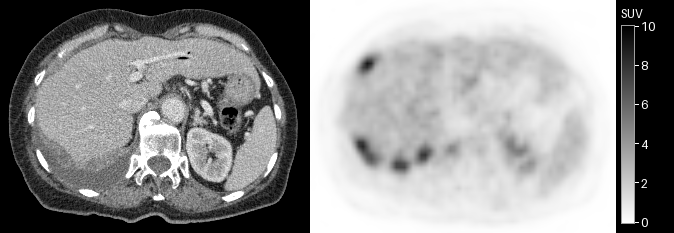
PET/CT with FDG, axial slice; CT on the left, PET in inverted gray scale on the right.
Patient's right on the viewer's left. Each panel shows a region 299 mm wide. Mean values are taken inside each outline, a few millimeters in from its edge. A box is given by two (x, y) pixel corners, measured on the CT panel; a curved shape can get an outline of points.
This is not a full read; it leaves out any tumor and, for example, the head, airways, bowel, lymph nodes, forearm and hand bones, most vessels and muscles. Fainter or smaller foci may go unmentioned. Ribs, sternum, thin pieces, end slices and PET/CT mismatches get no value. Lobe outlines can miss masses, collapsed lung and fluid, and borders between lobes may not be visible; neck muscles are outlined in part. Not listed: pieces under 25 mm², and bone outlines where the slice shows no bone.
The slice passes through the abdomen.
[{"structure": "left adrenal", "location": "(194, 108)-(205, 124)"}, {"structure": "left kidney", "location": "(186, 128)-(231, 181)", "uptake": "mean SUV 3.2"}, {"structure": "liver", "location": "(35, 36)-(257, 164)", "uptake": "mean SUV 2.6 outside the foci"}, {"structure": "spleen", "location": "(225, 106)-(276, 190)", "uptake": "mean SUV 2.4"}, {"structure": "stomach with its contents", "location": "(225, 73)-(259, 104)", "uptake": "mean SUV 2.1"}, {"structure": "aorta", "location": "(161, 97)-(185, 122)", "uptake": "mean SUV 2.0"}, {"structure": "IVC", "location": "(123, 93)-(147, 112)", "uptake": "mean SUV 1.8"}, {"structure": "portal or splenic vein", "location": "(129, 59)-(154, 81) and (201, 100)-(213, 115)"}, {"structure": "left paraspinal muscles", "location": "(165, 185)-(214, 209)", "uptake": "mean SUV 1.2"}, {"structure": "right paraspinal muscles", "location": "(108, 182)-(153, 204)", "uptake": "mean SUV 1.1"}, {"structure": "vertebrae (parts of three levels)", "location": "(143, 111)-(159, 118) and (135, 117)-(180, 187) and (154, 194)-(164, 199)", "uptake": "mean SUV 2.2 outside the focus"}, {"structure": "right ribs", "location": "(35, 71)-(43, 84) and (28, 108)-(33, 122) and (37, 150)-(48, 170) and (127, 161)-(137, 176) and (80, 190)-(96, 195)"}, {"structure": "left ribs", "location": "(263, 73)-(273, 85) and (274, 105)-(281, 118) and (265, 153)-(276, 175) and (179, 158)-(187, 175) and (223, 191)-(242, 201)"}]
Increased uptake in or close to the left kidney lies at (196, 138)-(216, 155); SUV up to 5.1 here.
A focus of increased uptake lies over the liver, at (104, 143)-(123, 163); SUV up to 7.8 here. Focal uptake at the edge of the liver, at (80, 152)-(101, 172): SUV up to 7.3 here. Focal uptake at the edge of the spine, at (137, 145)-(145, 152): SUV up to 4.8 here.
Further areas of uptake in the abdomen or pelvis: (44, 136)-(71, 165) and (48, 55)-(68, 75); highest among them: SUV up to 9.1 here.